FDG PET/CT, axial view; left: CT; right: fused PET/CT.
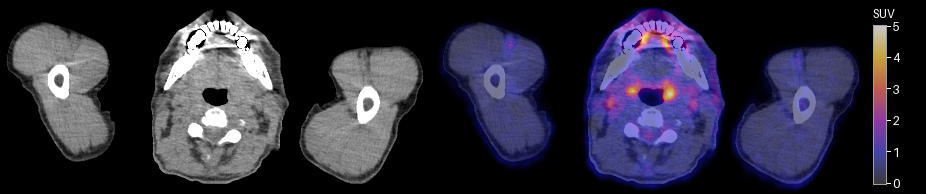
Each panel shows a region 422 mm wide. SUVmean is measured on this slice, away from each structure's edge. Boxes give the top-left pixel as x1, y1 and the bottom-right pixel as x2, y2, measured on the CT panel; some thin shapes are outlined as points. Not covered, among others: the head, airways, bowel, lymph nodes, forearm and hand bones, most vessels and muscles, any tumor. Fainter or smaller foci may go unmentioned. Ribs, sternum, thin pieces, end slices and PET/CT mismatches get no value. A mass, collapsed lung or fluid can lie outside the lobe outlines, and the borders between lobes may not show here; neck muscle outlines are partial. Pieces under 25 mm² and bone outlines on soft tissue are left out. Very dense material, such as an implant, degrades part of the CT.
Level of the upper cervical spine.
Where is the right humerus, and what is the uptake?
At x1=48 y1=64 x2=69 y2=98; SUVmean about 0.5.
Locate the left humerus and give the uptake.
At x1=357 y1=86 x2=379 y2=123; SUVmean about 0.8.
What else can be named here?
Cervical vertebrae (parts of two levels): x1=206 y1=108 x2=225 y2=125 and x1=188 y1=124 x2=201 y2=135 and x1=219 y1=131 x2=238 y2=143
Focal uptake at the level of the upper neck, left of the midline, in front of the spine, at x1=226 y1=81 x2=239 y2=100: peak SUV 4.9 in this picture. A focus of increased uptake lies at the level of the upper neck, over 4 cm in front of the spine, near the midline, at x1=202 y1=31 x2=233 y2=51; peak SUV 4.2 in this picture. There is a focus of increased uptake at the level of the upper neck, right of the midline, in front of the spine (peak SUV 4.2 in this picture), at x1=190 y1=84 x2=203 y2=95.